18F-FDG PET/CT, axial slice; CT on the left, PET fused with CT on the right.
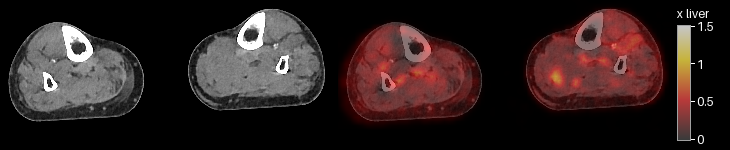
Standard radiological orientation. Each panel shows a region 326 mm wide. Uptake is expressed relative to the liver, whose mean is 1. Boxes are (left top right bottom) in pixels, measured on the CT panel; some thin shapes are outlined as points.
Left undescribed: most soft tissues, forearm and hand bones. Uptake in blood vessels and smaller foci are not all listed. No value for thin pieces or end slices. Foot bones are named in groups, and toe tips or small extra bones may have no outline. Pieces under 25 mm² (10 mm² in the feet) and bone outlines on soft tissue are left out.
The slice passes through the lower legs.
Left fibula at (276 54 289 73). Right fibula at (43 71 57 90). The left tibia is at (238 11 266 50), about 0.1 x liver. Right tibia (61 25 92 61): about 0.2 x liver.